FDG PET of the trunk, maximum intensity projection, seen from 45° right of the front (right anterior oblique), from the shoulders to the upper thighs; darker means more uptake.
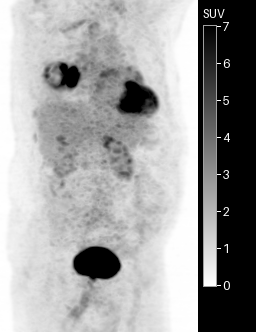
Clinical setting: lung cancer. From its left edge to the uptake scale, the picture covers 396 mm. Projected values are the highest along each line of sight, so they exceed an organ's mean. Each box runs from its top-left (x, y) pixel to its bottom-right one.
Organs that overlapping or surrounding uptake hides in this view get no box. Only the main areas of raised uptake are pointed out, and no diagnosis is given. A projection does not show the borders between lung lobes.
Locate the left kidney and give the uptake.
At (97, 130) to (138, 184); peak SUV 5.8 in this picture.
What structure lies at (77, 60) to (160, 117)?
Heart, peak above SUV 7, the top of the scale.
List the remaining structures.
Right kidney: (47, 132) to (82, 181); peak SUV 4.7 in this picture
Liver: (36, 100) to (157, 172); projected value about SUV 2.7
Urinary bladder: (70, 244) to (122, 282); peak above SUV 7, the top of the scale
Increased uptake in the chest, right of the midline covers (41, 60) to (80, 92) (peak above SUV 7, the top of the scale). Focal uptake in the chest, left of the midline, at (124, 66) to (132, 75): peak SUV 4.2 in this picture. A focus of increased uptake lies in the chest, right of the midline, at (87, 22) to (99, 35); peak SUV 3.9 in this picture.